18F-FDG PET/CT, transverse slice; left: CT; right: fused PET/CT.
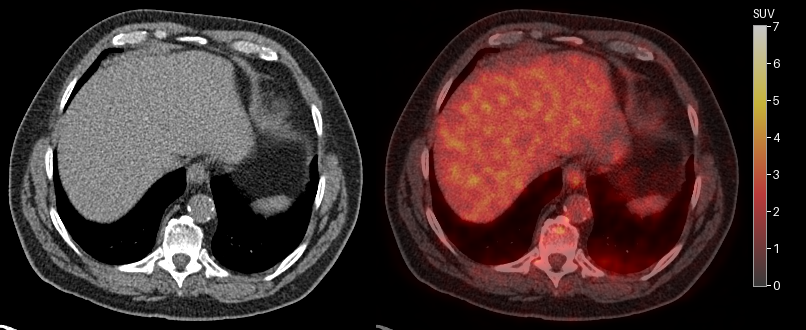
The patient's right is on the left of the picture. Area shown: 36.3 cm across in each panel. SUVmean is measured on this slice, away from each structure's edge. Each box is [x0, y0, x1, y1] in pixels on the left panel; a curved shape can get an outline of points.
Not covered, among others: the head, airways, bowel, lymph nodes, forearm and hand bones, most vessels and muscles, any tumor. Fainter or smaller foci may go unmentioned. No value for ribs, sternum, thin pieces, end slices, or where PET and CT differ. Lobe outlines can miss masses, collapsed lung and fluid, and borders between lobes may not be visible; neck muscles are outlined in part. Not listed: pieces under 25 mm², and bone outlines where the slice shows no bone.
Level of the lung bases and upper abdomen.
Outlined structures:
Liver: [58, 50, 246, 220]; mean SUV 2.6
Lower lobe of the left lung: [211, 158, 317, 272]; mean SUV 0.9, well below the liver
Lower lobe of the right lung: outline 54,159 57,178 68,202 84,219 98,224 116,223 130,213 161,178 183,169 182,192 163,209 150,251 139,260 128,263 101,262 84,251 64,225 58,211; mean SUV 0.6, well below the liver
Middle lobe of the right lung: [72, 50, 108, 94]
Spleen: [254, 195, 288, 212]; mean SUV 2.0, below the liver
Heart muscle: [274, 106, 283, 118]
Aorta: [187, 193, 214, 222]; mean SUV 1.9, below the liver
IVC: [161, 156, 176, 169]
Left paraspinal muscles: [184, 275, 245, 299]; mean SUV 0.8
Right paraspinal muscles: [110, 272, 174, 292]; mean SUV 0.8
Vertebrae (parts of two levels): [160, 222, 200, 268] and [164, 267, 197, 286]; mean SUV 2.4
Right ribs: [60, 79, 74, 109] and [46, 150, 53, 178] and [50, 209, 79, 254] and outline 160,248 161,256 144,271 121,269 123,266 142,260
Left ribs: [312, 106, 320, 135] and [315, 178, 323, 208] and [264, 246, 303, 280] and [200, 250, 229, 276]